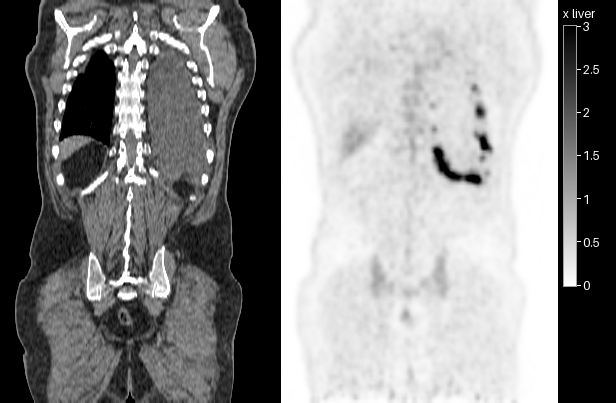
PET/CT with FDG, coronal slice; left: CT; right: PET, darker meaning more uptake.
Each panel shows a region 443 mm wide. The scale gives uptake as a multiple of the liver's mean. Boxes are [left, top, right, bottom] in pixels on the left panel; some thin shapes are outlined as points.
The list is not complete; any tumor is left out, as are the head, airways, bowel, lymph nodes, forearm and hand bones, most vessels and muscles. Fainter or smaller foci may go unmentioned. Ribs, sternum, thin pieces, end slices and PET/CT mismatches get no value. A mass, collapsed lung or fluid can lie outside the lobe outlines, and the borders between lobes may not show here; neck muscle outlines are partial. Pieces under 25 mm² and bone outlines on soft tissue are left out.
The plane lies in the back part of the trunk.
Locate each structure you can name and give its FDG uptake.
Liver [59, 137, 88, 158]: here 1.0 times the whole liver's mean. Right lower lobe, [61, 53, 114, 143], mean uptake 0.5 times the liver's. Left deep back muscles [131, 178, 175, 274] and [138, 6, 158, 40]: mean uptake 0.3 times the liver's. Right deep back muscles [83, 178, 126, 277] and [110, 12, 132, 40]: mean uptake 0.3 times the liver's. Left gluteus maximus [141, 266, 217, 402]: mean uptake 0.3 times the liver's. Right gluteus maximus, [40, 266, 116, 402], mean uptake 0.3 times the liver's. Left gluteus medius: [166, 250, 184, 277]. The right gluteus medius is at [78, 262, 84, 274]. The left ilium is at [149, 247, 168, 296], mean uptake 0.8 times the liver's. Right ilium, [86, 253, 104, 299], mean uptake 0.9 times the liver's. Sacrum outline 123,272 129,272 130,278 146,278 148,284 153,284 153,296 142,290 142,287 138,286 137,283 123,280 118,286 112,286 111,290 99,299 100,287 103,284 107,284 108,281 118,281 and [118, 287, 135, 299]: mean uptake 0.7 times the liver's. Left scapula: outline 213,6 218,6 217,15 212,24 204,31 202,41 203,46 208,50 212,66 212,83 210,83 208,80 210,66 207,53 200,46 201,37 199,31 180,30 174,24 174,19 176,19 176,24 181,25 182,28 197,28 198,25 205,24. Right scapula outline 56,9 61,12 69,28 81,28 82,25 88,25 95,16 94,24 91,25 89,30 82,30 81,33 76,33 72,37 67,68 64,68 68,46 67,34 64,33 63,28 56,21: mean uptake 0.4 times the liver's. Vertebrae (parts of 16 levels) [133, 12, 136, 21] and [133, 25, 137, 36] and [116, 31, 119, 36] and [149, 31, 156, 40] and [125, 34, 144, 46] and [118, 44, 131, 52] and [137, 44, 146, 55] and [122, 59, 127, 77] and [131, 62, 140, 77] and [120, 78, 140, 93] and [119, 94, 140, 108] and [119, 109, 140, 124] and [119, 125, 128, 136] and [132, 125, 140, 140] and [118, 141, 125, 165] and [137, 144, 141, 155] and [136, 159, 144, 171] and [117, 166, 121, 171] and [125, 169, 140, 183] and [116, 178, 118, 183] and [141, 178, 145, 183] and [128, 187, 132, 199] and [127, 206, 130, 221] and [125, 222, 129, 240] and [123, 241, 129, 255] and [125, 256, 128, 268]: mean uptake 0.8 times the liver's. Right ribs: [83, 34, 110, 49] and [106, 47, 116, 52] and [73, 56, 83, 65] and [115, 56, 122, 65] and [67, 72, 75, 80] and [118, 72, 121, 77] and [63, 84, 70, 93] and [117, 91, 118, 96] and [58, 100, 63, 111] and [115, 106, 118, 115] and [54, 122, 60, 130] and [114, 125, 118, 133] and [52, 147, 57, 158] and [109, 147, 115, 155] and outline 105,172 107,172 107,174 103,180 100,181 100,183 96,184 94,190 91,190 90,193 84,193 82,196 82,191 85,190 85,187 88,187 89,184 93,184 96,178 99,178 100,175 104,175 and [57, 175, 62, 183]. Left ribs at outline 160,31 162,31 163,34 170,34 170,36 173,37 173,40 178,41 179,44 184,44 184,46 187,47 188,52 183,52 183,50 178,49 177,46 172,46 171,43 165,43 164,40 160,40 160,37 158,36 and [149, 47, 157, 52] and [142, 59, 147, 68] and [188, 62, 196, 71] and [141, 75, 144, 80] and [193, 78, 201, 86] and [198, 91, 205, 99] and [141, 91, 143, 99] and [202, 106, 208, 115] and [141, 106, 143, 111] and [141, 122, 144, 130] and [204, 125, 210, 136] and [144, 144, 149, 152] and [207, 150, 212, 161] and [150, 169, 157, 174] and [202, 175, 207, 183] and [191, 197, 195, 199].
Focal uptake in the lower chest or upper abdomen, left of the midline, at [198, 134, 209, 149]: peak above 3 times the liver's mean, the top of the scale. There is a focus of increased uptake in the lower chest or upper abdomen, left of the midline, next to a left rib (peak uptake 2.8 times the liver's mean), at [196, 103, 201, 115]. A focus of increased uptake lies in the chest, left of the midline, next to a left rib, at [191, 84, 195, 90]; peak uptake 1.6 times the liver's mean.
There is also increased uptake at [152, 147, 200, 183] (peak above 3 times the liver's mean, the top of the scale).